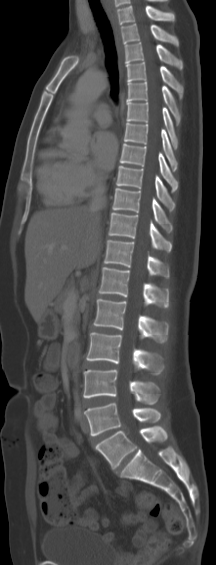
CT, curved sagittal reformat along the spine, bone window.
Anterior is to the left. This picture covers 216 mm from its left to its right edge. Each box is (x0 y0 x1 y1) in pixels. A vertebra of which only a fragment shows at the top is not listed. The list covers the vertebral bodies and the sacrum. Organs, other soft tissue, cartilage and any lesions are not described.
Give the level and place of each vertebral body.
T1 at (117 8 133 22). T2: (121 26 138 41). The T3 vertebra is at (125 44 142 61). The T4 vertebra is at (127 63 146 79). T5: (128 83 147 100). T6: (127 104 147 121). The T7 vertebra is at (125 124 147 142). T8: (120 145 145 163). T9: (117 167 143 186). T10 at (113 190 139 210). T11 at (110 214 136 237). The T12 vertebra is at (106 241 133 265). L1: (101 269 129 294). L2: (95 299 124 328). The L3 vertebra is at (88 334 119 361). L4: (85 370 115 396). The L5 vertebra is at (86 404 119 433). Sacrum and coccyx: (95 425 198 546).